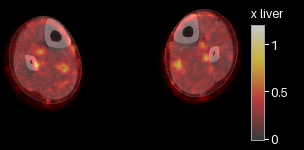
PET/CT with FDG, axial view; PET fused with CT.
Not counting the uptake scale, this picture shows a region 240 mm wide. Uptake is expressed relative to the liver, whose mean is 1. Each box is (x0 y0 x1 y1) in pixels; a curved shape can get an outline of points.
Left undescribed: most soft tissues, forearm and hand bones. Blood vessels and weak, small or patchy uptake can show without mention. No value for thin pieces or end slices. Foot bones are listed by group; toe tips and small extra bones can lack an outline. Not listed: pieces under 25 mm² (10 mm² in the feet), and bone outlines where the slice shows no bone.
Lower legs.
The left fibula is at (208 46 219 62). Right fibula at (25 55 37 70). Left tibia (174 14 198 44): about 0.1 x liver. Right tibia, (44 18 70 48), about 0.1 x liver.